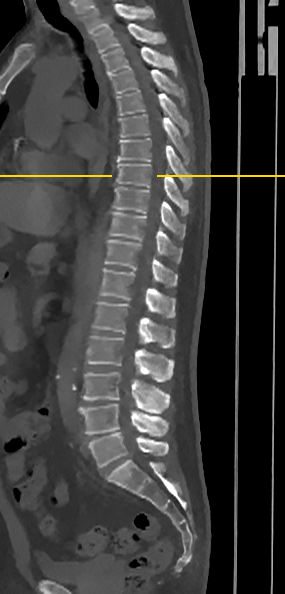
The yellow line on this side view shows where the following axial slice lies.
The line crosses the T8 vertebral body.
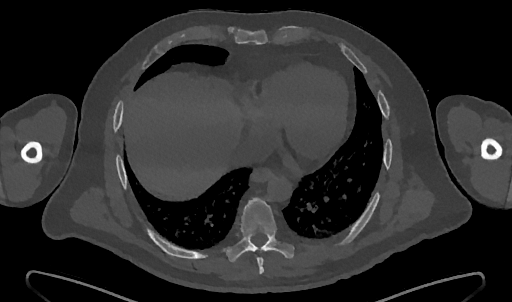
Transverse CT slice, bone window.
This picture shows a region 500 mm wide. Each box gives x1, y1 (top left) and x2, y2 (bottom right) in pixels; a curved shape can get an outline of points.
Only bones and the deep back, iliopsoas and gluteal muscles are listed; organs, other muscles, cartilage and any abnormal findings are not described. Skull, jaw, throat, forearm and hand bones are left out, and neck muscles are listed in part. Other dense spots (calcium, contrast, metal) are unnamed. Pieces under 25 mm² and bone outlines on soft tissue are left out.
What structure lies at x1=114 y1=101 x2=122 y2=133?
Right rib 6.
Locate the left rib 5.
At x1=343 y1=47 x2=367 y2=73.
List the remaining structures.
Part of T7: x1=257 y1=257 x2=263 y2=273
Sternum: x1=233 y1=29 x2=267 y2=44
Right rib 5: x1=141 y1=46 x2=162 y2=70
Left rib 6: x1=377 y1=92 x2=388 y2=119
Right paraspinal muscles: x1=209 y1=255 x2=256 y2=276
Left rib 8: outline 375,194 377,194 377,202 364,227 350,242 337,245 349,233 355,221 360,219
Right humerus: x1=20 y1=140 x2=42 y2=164
Left rib 7: x1=383 y1=140 x2=391 y2=170
Right rib 7: x1=117 y1=155 x2=126 y2=190
Right rib 8: outline 151,232 173,246 188,251 203,252 208,256 195,259 169,254 152,239 149,234 and x1=220 y1=247 x2=228 y2=253
Left humerus: x1=480 y1=137 x2=503 y2=159
T8: x1=228 y1=198 x2=293 y2=260
Left paraspinal muscles: x1=264 y1=252 x2=317 y2=274